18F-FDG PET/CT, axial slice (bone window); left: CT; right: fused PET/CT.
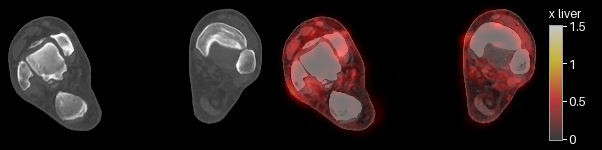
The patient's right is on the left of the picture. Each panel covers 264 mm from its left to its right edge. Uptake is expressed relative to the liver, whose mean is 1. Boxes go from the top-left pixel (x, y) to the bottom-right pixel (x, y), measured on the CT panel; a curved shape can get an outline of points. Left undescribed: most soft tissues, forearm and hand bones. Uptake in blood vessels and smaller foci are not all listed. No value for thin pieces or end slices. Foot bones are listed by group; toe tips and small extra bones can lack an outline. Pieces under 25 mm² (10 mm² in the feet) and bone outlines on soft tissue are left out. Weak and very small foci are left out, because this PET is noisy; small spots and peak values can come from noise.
Ankle or foot level.
The left fibula is at (235, 48) to (256, 73), mean uptake 0.1 times the liver's. Right fibula (17, 60) to (35, 88): mean uptake 0.2 times the liver's. The left tibia is at (197, 22) to (247, 56), mean uptake 0.1 times the liver's. Right tibia outline (54, 33) (64, 33) (69, 37) (73, 46) (69, 56) (63, 55) (59, 46) (49, 38) (42, 39) (30, 47) (37, 40): mean uptake 0.3 times the liver's. Left tarsal bones at (209, 45) to (239, 67). The right tarsal bones are at (25, 39) to (87, 121), mean uptake 0.1 times the liver's.